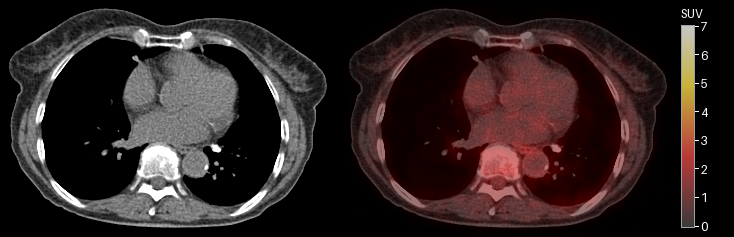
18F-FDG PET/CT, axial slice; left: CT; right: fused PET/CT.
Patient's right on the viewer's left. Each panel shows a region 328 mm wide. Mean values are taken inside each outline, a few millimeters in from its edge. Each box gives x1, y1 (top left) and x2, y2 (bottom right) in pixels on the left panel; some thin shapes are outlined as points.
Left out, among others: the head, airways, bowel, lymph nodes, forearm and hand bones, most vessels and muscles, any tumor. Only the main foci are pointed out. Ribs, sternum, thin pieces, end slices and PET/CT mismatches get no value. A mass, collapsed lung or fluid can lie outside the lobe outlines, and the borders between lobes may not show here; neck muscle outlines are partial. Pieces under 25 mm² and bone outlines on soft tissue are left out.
Thoracic level.
Left lower lobe, x1=185 y1=131 x2=279 y2=205, SUVmean 0.7. Right lower lobe x1=42 y1=112 x2=142 y2=199: SUVmean 0.4. Right middle lobe x1=45 y1=39 x2=165 y2=122: SUVmean 0.3. Left upper lobe, x1=203 y1=45 x2=279 y2=138, SUVmean 0.4. The myocardium is at x1=186 y1=69 x2=239 y2=128, SUVmean 1.0. Left atrium x1=136 y1=106 x2=207 y2=142: SUVmean 1.2. The right atrium is at x1=123 y1=65 x2=156 y2=108, SUVmean 1.1. Left ventricle: x1=182 y1=83 x2=225 y2=119. Right ventricle, x1=162 y1=54 x2=210 y2=82, SUVmean 0.9. The aorta is at x1=182 y1=151 x2=209 y2=178 and x1=159 y1=85 x2=179 y2=108, SUVmean 1.3. Left deep back muscles x1=159 y1=199 x2=201 y2=218: SUVmean 0.8. Right deep back muscles, x1=117 y1=196 x2=150 y2=215, SUVmean 0.9. Sternum: x1=145 y1=34 x2=183 y2=47. Vertebrae (parts of two levels), x1=142 y1=146 x2=176 y2=179 and x1=139 y1=186 x2=179 y2=199 and x1=150 y1=206 x2=153 y2=215, SUVmean 2.1. Right ribs at x1=51 y1=57 x2=70 y2=79 and x1=36 y1=105 x2=44 y2=124 and x1=37 y1=140 x2=44 y2=162 and x1=132 y1=170 x2=141 y2=188 and x1=53 y1=182 x2=84 y2=207. Left ribs at x1=265 y1=77 x2=278 y2=101 and x1=280 y1=122 x2=287 y2=141 and x1=273 y1=154 x2=282 y2=178 and x1=176 y1=175 x2=185 y2=193 and x1=230 y1=192 x2=264 y2=215.